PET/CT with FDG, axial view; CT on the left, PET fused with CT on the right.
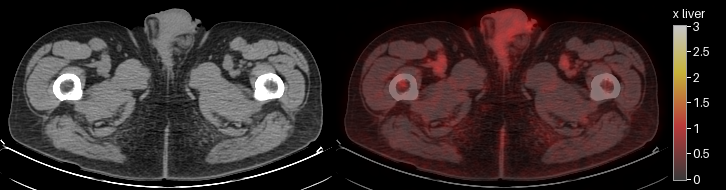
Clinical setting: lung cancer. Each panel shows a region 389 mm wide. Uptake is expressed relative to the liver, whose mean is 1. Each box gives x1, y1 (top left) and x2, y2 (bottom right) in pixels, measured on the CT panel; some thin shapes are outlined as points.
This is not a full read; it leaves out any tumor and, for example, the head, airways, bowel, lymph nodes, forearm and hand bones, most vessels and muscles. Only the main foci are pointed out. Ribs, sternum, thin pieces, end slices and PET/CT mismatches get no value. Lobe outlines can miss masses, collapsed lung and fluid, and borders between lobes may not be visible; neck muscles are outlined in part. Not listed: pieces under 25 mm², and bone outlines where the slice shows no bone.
Upper thighs.
Anatomy and uptake:
Left gluteus maximus: x1=210 y1=113 x2=288 y2=162; mean uptake 0.3 times the liver's
Right gluteus maximus: x1=47 y1=117 x2=120 y2=159; mean uptake 0.3 times the liver's
Left femur: x1=255 y1=73 x2=284 y2=100; mean uptake 0.3 times the liver's
Right femur: x1=53 y1=73 x2=82 y2=100; mean uptake 0.4 times the liver's